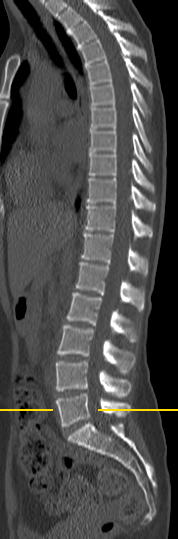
Sagittal CT along the spine; the yellow line, broken over the vertebra, marks the level of the next picture.
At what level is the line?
The line crosses the L5 vertebral body.
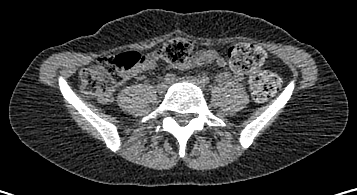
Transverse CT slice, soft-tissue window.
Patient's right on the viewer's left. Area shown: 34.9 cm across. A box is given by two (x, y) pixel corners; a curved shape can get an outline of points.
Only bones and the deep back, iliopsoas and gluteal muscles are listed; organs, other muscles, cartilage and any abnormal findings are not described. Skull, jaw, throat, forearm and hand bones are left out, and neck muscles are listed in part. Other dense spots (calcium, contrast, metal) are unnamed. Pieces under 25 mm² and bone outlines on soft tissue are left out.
| Structure | Location |
|---|---|
| L5 | outline (175, 83) (195, 85) (201, 91) (209, 112) (225, 123) (225, 126) (213, 126) (204, 121) (201, 129) (193, 129) (181, 156) (178, 139) (164, 129) (162, 123) (164, 119) (174, 120) (183, 128) (198, 118) (197, 112) (159, 109) (154, 118) (142, 121) (159, 109) (167, 91) |
| left iliac bone | outline (292, 80) (294, 86) (285, 104) (257, 131) (251, 144) (242, 147) (239, 141) (242, 130) (257, 119) |
| right iliac bone | outline (59, 77) (85, 107) (114, 125) (120, 140) (117, 150) (110, 149) (92, 123) (65, 99) (59, 87) |
| left paraspinal muscles | (189, 136)-(237, 169) |
| right paraspinal muscles | (124, 130)-(177, 167) |
| right gluteus medius | outline (65, 103) (91, 123) (100, 138) (92, 138) (79, 129) (65, 112) |
| left psoas muscle | (210, 82)-(246, 112) |
| right psoas muscle | (116, 83)-(157, 113) |
| right iliacus muscle | (92, 107)-(112, 119) |